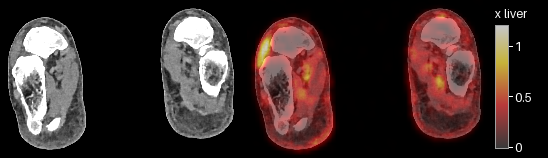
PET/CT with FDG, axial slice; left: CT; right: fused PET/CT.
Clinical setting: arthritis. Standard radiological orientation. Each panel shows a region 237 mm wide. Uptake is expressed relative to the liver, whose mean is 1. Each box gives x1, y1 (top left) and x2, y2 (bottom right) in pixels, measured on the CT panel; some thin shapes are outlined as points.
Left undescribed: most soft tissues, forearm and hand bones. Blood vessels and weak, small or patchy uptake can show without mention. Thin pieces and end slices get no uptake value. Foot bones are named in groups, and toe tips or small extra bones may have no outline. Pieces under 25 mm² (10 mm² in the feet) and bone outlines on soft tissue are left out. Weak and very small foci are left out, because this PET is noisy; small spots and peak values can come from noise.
Ankle or foot level.
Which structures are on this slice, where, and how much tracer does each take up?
The left tarsal bones are at x1=174 y1=17 x2=226 y2=96, mean uptake 0.1 times the liver's. Right tarsal bones, x1=12 y1=26 x2=67 y2=133 and x1=45 y1=117 x2=61 y2=130, mean uptake 0.1 times the liver's.